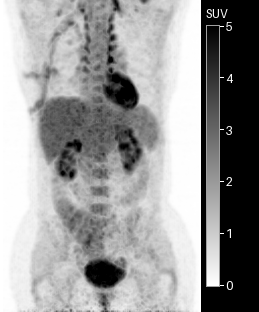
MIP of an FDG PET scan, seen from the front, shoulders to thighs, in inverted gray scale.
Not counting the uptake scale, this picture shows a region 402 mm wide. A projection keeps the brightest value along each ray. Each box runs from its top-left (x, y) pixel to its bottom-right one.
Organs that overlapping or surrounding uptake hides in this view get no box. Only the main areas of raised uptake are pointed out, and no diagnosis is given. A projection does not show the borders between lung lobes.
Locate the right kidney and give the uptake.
At (52, 131) to (86, 185); peak above SUV 5, the top of the scale.
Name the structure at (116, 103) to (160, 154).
Spleen, projected value about SUV 2.2.
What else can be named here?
Liver: (38, 96) to (146, 164); projected value about SUV 3.0
Heart: (77, 61) to (140, 111); peak above SUV 5, the top of the scale
Left kidney: (110, 121) to (146, 180); peak above SUV 5, the top of the scale
Urinary bladder: (83, 258) to (125, 289); peak above SUV 5, the top of the scale
There is a focus of increased uptake in the chest, left of the midline (peak above SUV 5, the top of the scale), at (106, 54) to (114, 64). A focus of increased uptake lies in the chest, left of the midline, at (107, 44) to (113, 51); peak above SUV 5, the top of the scale. Focal uptake in the lower neck, left of the midline, at (112, 0) to (120, 10): peak SUV 4.9 in this picture.